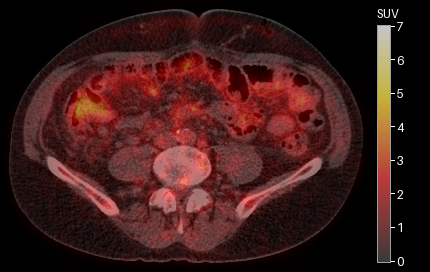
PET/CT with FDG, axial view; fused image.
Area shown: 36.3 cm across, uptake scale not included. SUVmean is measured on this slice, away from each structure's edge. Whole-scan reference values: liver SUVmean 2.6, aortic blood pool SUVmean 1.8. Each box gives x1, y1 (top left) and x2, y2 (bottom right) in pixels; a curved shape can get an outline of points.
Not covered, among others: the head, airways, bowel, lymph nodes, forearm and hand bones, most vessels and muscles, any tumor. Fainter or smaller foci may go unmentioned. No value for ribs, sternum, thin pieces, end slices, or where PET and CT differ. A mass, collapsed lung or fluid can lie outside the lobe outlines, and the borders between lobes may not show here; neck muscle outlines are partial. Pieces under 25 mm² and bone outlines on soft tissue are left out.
Level of the iliac crests.
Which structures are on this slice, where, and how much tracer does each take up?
Structures:
Aorta: x1=182 y1=129 x2=194 y2=141
Inferior vena cava: x1=155 y1=132 x2=176 y2=147
Left deep back muscles: x1=188 y1=206 x2=236 y2=248; SUVmean 1.1
Right deep back muscles: x1=118 y1=205 x2=173 y2=245; SUVmean 1.0
Right gluteus medius: x1=69 y1=186 x2=85 y2=198
Left psoas: x1=217 y1=145 x2=259 y2=182; SUVmean 1.1
Right psoas: x1=109 y1=146 x2=151 y2=179; SUVmean 1.0
Right iliacus: x1=81 y1=175 x2=104 y2=190
Left ilium: outline 315,157 321,157 322,162 313,174 275,190 258,202 245,218 238,218 235,209 243,199 287,179; SUVmean 1.6
Right ilium: outline 46,155 108,197 116,205 116,215 106,215 84,191 52,173 46,164; SUVmean 1.8
Vertebrae (parts of two levels): x1=154 y1=146 x2=210 y2=184 and x1=149 y1=188 x2=167 y2=205 and x1=194 y1=189 x2=211 y2=204 and x1=158 y1=192 x2=174 y2=213 and x1=186 y1=194 x2=202 y2=211; SUVmean 2.0